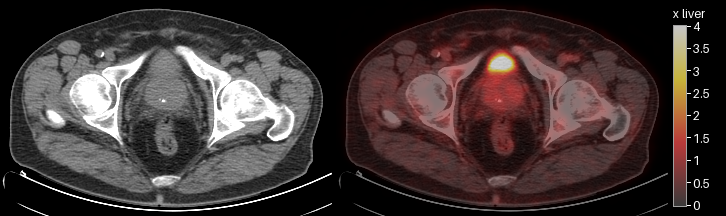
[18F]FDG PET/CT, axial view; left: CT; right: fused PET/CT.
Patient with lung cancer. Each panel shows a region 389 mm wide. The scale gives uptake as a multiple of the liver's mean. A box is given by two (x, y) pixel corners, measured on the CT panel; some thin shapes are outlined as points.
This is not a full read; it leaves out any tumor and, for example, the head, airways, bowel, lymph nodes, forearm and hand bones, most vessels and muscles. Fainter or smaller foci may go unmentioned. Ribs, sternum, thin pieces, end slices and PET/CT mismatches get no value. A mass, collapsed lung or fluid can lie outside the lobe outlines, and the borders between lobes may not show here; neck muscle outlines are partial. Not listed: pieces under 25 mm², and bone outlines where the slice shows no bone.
Pelvis.
[{"structure": "urinary bladder", "location": "(145, 52)-(182, 93)", "uptake": "peak over 4 x liver, where the scale ends"}, {"structure": "left femoral artery", "location": "(232, 56)-(243, 62)"}, {"structure": "right femoral artery", "location": "(95, 50)-(103, 57)"}, {"structure": "left femoral vein", "location": "(220, 54)-(231, 65)"}, {"structure": "right femoral vein", "location": "(105, 51)-(114, 61)"}, {"structure": "left gluteus maximus", "location": "(182, 144)-(288, 192)", "uptake": "mean uptake 0.3 times the liver's"}, {"structure": "right gluteus maximus", "location": "(36, 129)-(144, 191)", "uptake": "mean uptake 0.3 times the liver's"}, {"structure": "left gluteus medius", "location": "(291, 90)-(304, 109)"}, {"structure": "right gluteus medius", "location": "(23, 78)-(51, 126)", "uptake": "mean uptake 0.4 times the liver's"}, {"structure": "right gluteus minimus", "location": "(47, 98)-(58, 112)"}, {"structure": "left iliopsoas", "location": "(244, 62)-(269, 91)", "uptake": "mean uptake 0.3 times the liver's"}, {"structure": "right iliopsoas", "location": "(75, 55)-(94, 69)"}, {"structure": "left hip bone around the acetabulum", "location": "outline (181, 47) (190, 50) (207, 65) (230, 76) (230, 82) (217, 95) (221, 97) (225, 109) (241, 120) (243, 126) (210, 146) (208, 142) (215, 118) (212, 89) (192, 69)", "uptake": "mean uptake 0.5 times the liver's"}, {"structure": "right hip bone around the acetabulum", "location": "outline (142, 56) (139, 66) (123, 81) (119, 89) (116, 109) (118, 140) (90, 125) (84, 116) (101, 110) (107, 102) (108, 88) (101, 73) (108, 67) (124, 66)", "uptake": "mean uptake 0.6 times the liver's"}, {"structure": "coccyx or lowest sacrum", "location": "(151, 176)-(177, 184)"}, {"structure": "left femur", "location": "(221, 79)-(293, 139)", "uptake": "mean uptake 0.3 times the liver's"}, {"structure": "right femur", "location": "(69, 74)-(111, 115) and (49, 111)-(62, 123)", "uptake": "mean uptake 0.3 times the liver's"}]
Increased uptake in or close to the urinary bladder lies at (152, 53)-(178, 72); peak over 4 x liver, where the scale ends.